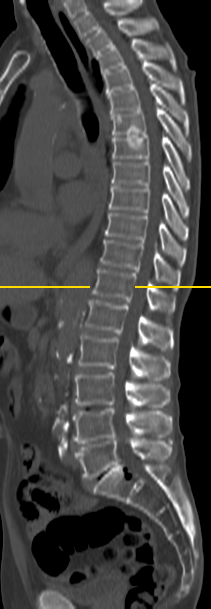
Sagittal CT along the spine; the yellow line, broken over the vertebra, marks the level of the next picture.
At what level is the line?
The line runs through the body of T12.
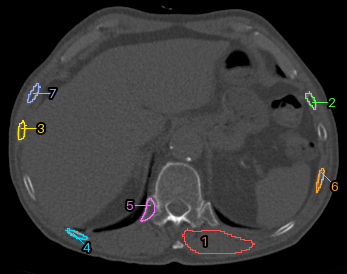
Axial CT, bone window.
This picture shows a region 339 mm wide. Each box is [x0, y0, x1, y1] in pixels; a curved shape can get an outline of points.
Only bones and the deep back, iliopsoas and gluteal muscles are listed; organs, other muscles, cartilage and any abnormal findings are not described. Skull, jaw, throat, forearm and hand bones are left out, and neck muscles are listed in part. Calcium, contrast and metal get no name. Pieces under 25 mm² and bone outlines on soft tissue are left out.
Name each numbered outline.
1: left deep back muscles
2: left 8th rib
3: right 9th rib
4: right 11th rib
5: right 12th rib
6: left 10th rib
7: right 8th rib
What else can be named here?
Part of T11: [173, 240, 183, 247]
T12 vertebra: [153, 160, 203, 227]
Left 7th rib: [281, 60, 297, 77]
Left 9th rib: [318, 123, 326, 138]
Left 11th rib: [273, 222, 294, 235]
Left 12th rib: [201, 203, 218, 226]
Right 10th rib: [24, 174, 34, 198]
Right deep back muscles: [105, 225, 171, 252]